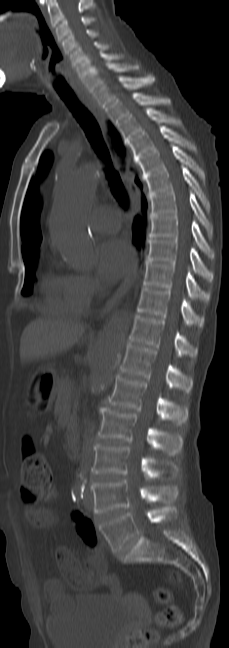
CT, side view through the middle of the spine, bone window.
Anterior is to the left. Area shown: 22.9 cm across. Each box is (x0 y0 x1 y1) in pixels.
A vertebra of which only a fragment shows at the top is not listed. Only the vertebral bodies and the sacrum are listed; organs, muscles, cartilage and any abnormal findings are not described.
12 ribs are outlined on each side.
Levels are numbered from the top of the neck down, with 7 cervical, then 12 thoracic (whether or not they carry ribs), then lumbar. Counted this way, this spine has six lumbar vertebrae, the last being L6. Other ways of numbering can give other names.
C2: (45 0 63 26) (only partly shown). C3: (56 24 68 37). The C4 vertebra is at (63 38 74 50). C5 at (70 50 82 62). C6: (77 60 91 74). C7: (84 72 100 88). The T1 vertebra is at (95 88 111 105). T2: (107 103 125 121). The T3 vertebra is at (119 118 137 136). T4 at (130 135 152 154). T5: (139 153 163 175). T6 at (147 172 170 193). T7: (151 194 176 214). T8: (151 217 177 236). The T9 vertebra is at (148 241 176 261). The T10 vertebra is at (145 264 173 287). T11 at (138 291 167 314). T12: (132 318 163 344). L1 at (122 345 155 374). L2: (111 378 145 407). L3: (100 410 135 437). L4 at (93 447 128 473). L5: (93 483 128 512). L6: (101 514 135 548). Sacrum and coccyx: (123 528 209 638).